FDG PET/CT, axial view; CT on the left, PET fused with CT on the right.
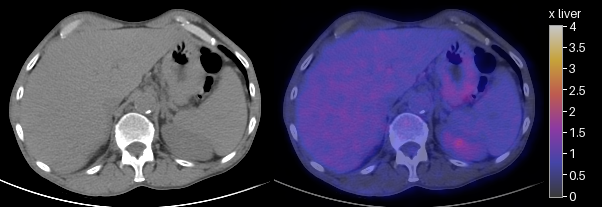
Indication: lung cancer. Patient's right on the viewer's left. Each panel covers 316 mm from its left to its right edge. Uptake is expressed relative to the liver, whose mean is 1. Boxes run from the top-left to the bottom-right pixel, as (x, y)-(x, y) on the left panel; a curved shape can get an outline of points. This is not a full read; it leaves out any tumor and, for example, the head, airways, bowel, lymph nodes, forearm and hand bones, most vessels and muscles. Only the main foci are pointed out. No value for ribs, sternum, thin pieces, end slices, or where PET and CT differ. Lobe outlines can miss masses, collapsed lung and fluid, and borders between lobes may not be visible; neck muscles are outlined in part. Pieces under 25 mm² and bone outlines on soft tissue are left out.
Abdominal level.
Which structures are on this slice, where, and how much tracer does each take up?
Anatomy and uptake:
Left adrenal gland: (161, 107)-(169, 117)
Right adrenal gland: (109, 113)-(111, 123)
Left kidney: (173, 137)-(207, 158); mean uptake 1.4 times the liver's
Liver: (23, 27)-(184, 171); here 1.0 times the whole liver's mean
Left lower lobe: (220, 46)-(246, 79)
Spleen: (173, 68)-(245, 154); mean uptake 0.8 times the liver's
Stomach: (161, 37)-(204, 104); mean uptake 0.9 times the liver's
Aorta: (135, 92)-(155, 111); mean uptake 0.9 times the liver's
Inferior vena cava: (110, 94)-(123, 109)
Left deep back muscles: (144, 159)-(196, 185); mean uptake 0.4 times the liver's
Right deep back muscles: (69, 165)-(132, 192); mean uptake 0.4 times the liver's
Vertebrae (parts of two levels): (116, 113)-(153, 167) and (126, 154)-(149, 181); mean uptake 0.9 times the liver's
Right ribs: (27, 55)-(37, 69) and (17, 87)-(22, 99) and (16, 124)-(22, 139) and (36, 162)-(49, 171) and (87, 166)-(99, 173)
Left ribs: (236, 52)-(247, 67) and (250, 84)-(254, 95) and (249, 118)-(255, 132) and (222, 153)-(234, 162) and (176, 160)-(193, 166)